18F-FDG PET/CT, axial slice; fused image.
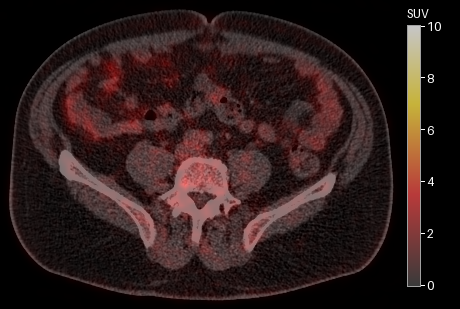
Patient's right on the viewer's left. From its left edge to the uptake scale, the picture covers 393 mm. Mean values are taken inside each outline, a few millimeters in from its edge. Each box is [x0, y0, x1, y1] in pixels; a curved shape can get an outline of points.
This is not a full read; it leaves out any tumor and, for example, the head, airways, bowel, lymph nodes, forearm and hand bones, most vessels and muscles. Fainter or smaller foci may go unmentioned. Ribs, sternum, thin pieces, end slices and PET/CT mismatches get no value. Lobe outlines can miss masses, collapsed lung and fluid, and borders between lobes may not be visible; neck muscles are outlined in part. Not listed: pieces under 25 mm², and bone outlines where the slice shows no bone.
Level of the iliac crests.
Left common iliac artery: [201, 131, 213, 144]. Right common iliac artery at [183, 130, 200, 144]. Left common iliac vein at [190, 145, 203, 155]. The right common iliac vein is at [174, 144, 189, 159]. Left deep back muscles, [203, 222, 242, 267], SUVmean 0.7. The right deep back muscles are at [155, 213, 189, 264], SUVmean 0.7. Left gluteus medius [264, 199, 325, 238]: SUVmean 0.6. The right gluteus medius is at outline 70,182 96,191 114,202 133,221 133,232 101,218 80,203 67,190 66,185, SUVmean 0.6. The left psoas is at [229, 150, 268, 192], SUVmean 0.9. The right psoas is at [127, 145, 173, 189], SUVmean 0.9. Right iliacus at [100, 176, 131, 196]. Left ilium, outline 327,173 334,173 330,192 309,199 272,221 262,231 253,249 249,252 244,249 244,228 250,221 258,214 286,204, SUVmean 1.3. The right ilium is at outline 63,150 68,150 87,173 148,213 156,231 151,246 146,247 138,225 119,204 88,184 61,173 58,159, SUVmean 1.2. Vertebra, [161, 157, 239, 241], SUVmean 2.0.